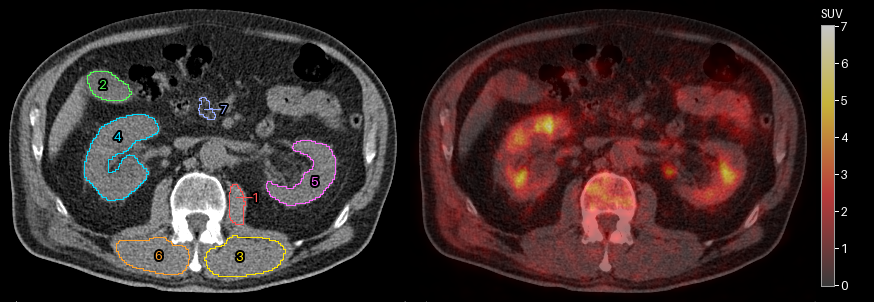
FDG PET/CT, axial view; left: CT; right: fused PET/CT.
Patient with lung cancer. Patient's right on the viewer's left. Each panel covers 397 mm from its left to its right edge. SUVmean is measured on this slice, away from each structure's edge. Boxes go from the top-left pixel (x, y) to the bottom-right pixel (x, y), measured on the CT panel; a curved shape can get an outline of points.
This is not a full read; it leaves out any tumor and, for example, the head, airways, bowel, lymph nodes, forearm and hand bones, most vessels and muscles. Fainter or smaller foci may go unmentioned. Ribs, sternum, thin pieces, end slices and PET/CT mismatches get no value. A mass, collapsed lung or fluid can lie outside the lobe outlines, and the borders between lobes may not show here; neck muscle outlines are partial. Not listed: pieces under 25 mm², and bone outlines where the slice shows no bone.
Abdominal level.
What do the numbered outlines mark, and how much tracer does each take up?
1: left psoas, SUVmean about 1.0
2: gallbladder, SUVmean about 1.0
3: left deep back muscles, SUVmean about 0.7
4: right kidney, SUVmean about 2.4
5: left kidney, SUVmean about 2.3
6: right deep back muscles, SUVmean about 0.9
7: pancreas
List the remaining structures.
Liver: (49, 80) to (85, 154)
Aorta: (199, 140) to (226, 167); SUVmean about 1.5
Inferior vena cava: (175, 137) to (194, 148)
Right psoas: (152, 181) to (168, 222); SUVmean about 0.8
Vertebrae (parts of two levels): (170, 172) to (225, 244) and (183, 229) to (191, 240) and (201, 231) to (211, 242) and (190, 254) to (200, 270); SUVmean about 2.7
Right ribs: (33, 146) to (41, 159) and (56, 197) to (66, 213)
Left ribs: (367, 154) to (374, 160) and (335, 204) to (348, 225)
On PET there is increased uptake at (311, 165) to (323, 181), in or next to the left kidney (peak SUV 5.4 in this picture). On PET there is increased uptake at (106, 171) to (115, 184) and (126, 117) to (143, 133), in or next to the right kidney (highest among them: peak SUV 6.2 in this picture).